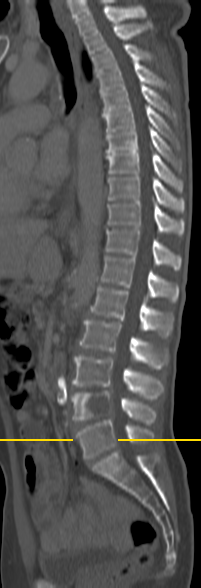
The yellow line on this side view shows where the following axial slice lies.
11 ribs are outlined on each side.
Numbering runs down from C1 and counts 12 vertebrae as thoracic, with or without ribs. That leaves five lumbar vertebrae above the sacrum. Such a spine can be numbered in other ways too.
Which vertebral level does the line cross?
The line crosses the L5 vertebral body.
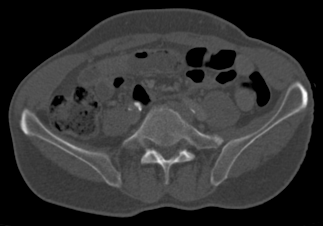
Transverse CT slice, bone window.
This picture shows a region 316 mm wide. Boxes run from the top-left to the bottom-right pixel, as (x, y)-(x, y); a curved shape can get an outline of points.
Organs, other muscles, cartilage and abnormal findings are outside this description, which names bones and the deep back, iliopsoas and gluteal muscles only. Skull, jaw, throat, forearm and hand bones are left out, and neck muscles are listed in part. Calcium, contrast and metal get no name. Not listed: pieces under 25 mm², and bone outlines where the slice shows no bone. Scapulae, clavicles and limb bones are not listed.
L5 vertebra at (123, 107)-(216, 149) and outline (149, 150) (156, 151) (166, 161) (174, 159) (180, 151) (186, 151) (191, 160) (170, 164) (166, 183) (166, 173) (160, 164) (141, 163) (144, 154). The left hip bone is at outline (296, 79) (302, 82) (308, 93) (306, 106) (249, 144) (231, 165) (225, 180) (213, 187) (210, 173) (224, 145) (262, 128) (278, 112) (287, 88). The right hip bone is at outline (23, 108) (33, 111) (37, 120) (58, 138) (84, 150) (106, 154) (111, 166) (120, 174) (120, 186) (107, 184) (93, 167) (76, 156) (36, 135) (26, 135) (20, 127). Sacrum at (217, 138)-(222, 146). Left deep back muscles at (173, 165)-(207, 198). The right deep back muscles are at (123, 162)-(161, 199). Left gluteus medius: outline (296, 114) (301, 116) (298, 127) (275, 155) (250, 172) (241, 175) (233, 172) (237, 160) (254, 143). Right gluteus medius at outline (34, 139) (55, 146) (90, 166) (98, 178) (91, 181) (69, 172) (37, 150) (32, 144). The left iliopsoas is at (202, 92)-(279, 136). Right psoas at (102, 108)-(132, 135). The right iliacus is at (79, 143)-(90, 147).